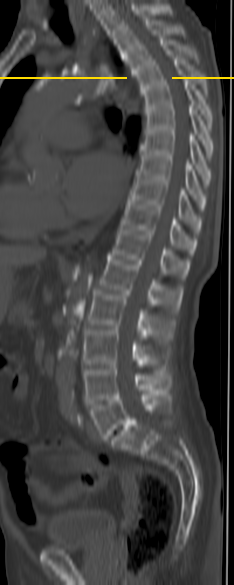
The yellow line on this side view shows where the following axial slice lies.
The line runs through the body of T5.
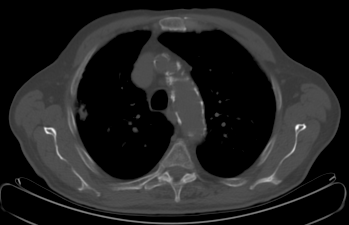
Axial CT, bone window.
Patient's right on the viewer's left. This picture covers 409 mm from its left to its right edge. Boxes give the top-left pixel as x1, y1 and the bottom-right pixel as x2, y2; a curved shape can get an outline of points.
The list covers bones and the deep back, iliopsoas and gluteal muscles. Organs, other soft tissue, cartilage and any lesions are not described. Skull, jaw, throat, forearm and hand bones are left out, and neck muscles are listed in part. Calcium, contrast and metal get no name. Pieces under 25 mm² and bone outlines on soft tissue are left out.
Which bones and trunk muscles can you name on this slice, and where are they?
T5 at x1=164 y1=141 x2=191 y2=168 and x1=168 y1=175 x2=195 y2=201. Part of T6: x1=144 y1=172 x2=171 y2=189 and x1=181 y1=174 x2=191 y2=180. Left rib 3 at x1=271 y1=76 x2=281 y2=109. Left rib 4 at x1=258 y1=138 x2=274 y2=164. Left rib 5 at x1=222 y1=178 x2=244 y2=186. Right rib 3: outline 92,49 92,52 82,68 75,94 72,96 71,85 74,77 85,57. Right rib 4: x1=68 y1=110 x2=75 y2=133. The right rib 5 is at x1=79 y1=149 x2=96 y2=173. Right rib 6: outline 161,164 163,169 160,173 141,187 137,189 118,189 123,186 121,185 122,183 135,181 154,173. The sternum is at x1=159 y1=17 x2=186 y2=30. The left scapula is at outline 300,123 303,123 305,128 298,133 292,153 281,162 276,171 280,181 276,184 268,181 260,182 251,188 250,186 255,181 270,175 292,149 295,142 295,126. Right scapula at outline 44,127 55,129 59,153 70,162 86,182 99,192 98,194 92,189 79,189 79,178 59,157 54,139 44,131. Left paraspinal muscles: x1=183 y1=183 x2=209 y2=199. Right paraspinal muscles at x1=146 y1=185 x2=172 y2=199.